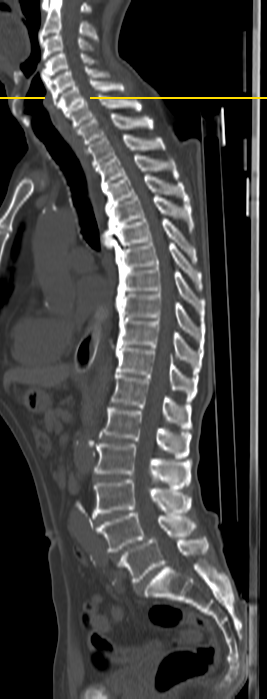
The yellow line on this side view shows where the following axial slice lies.
The line runs through the body of C6.
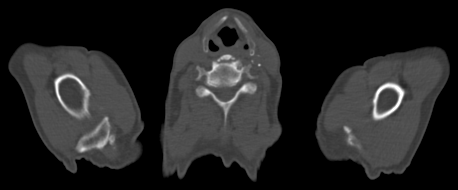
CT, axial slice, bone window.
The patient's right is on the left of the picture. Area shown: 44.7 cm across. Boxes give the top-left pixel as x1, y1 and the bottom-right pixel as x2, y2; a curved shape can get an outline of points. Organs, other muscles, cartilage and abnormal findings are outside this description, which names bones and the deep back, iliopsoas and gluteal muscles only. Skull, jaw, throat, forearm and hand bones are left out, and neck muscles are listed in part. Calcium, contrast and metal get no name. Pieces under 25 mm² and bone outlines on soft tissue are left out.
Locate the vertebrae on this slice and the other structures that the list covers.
On this slice:
Part of C5: x1=217 y1=55 x2=234 y2=60
C6: x1=195 y1=61 x2=257 y2=86
Part of C7: outline 246,82 252,82 256,89 240,92 229,106 226,115 224,115 223,107 218,105 211,95 197,94 198,86 205,87 220,101 225,102 229,101
Right clavicle: x1=108 y1=134 x2=114 y2=147
Left humerus: x1=371 y1=81 x2=404 y2=121
Right humerus: x1=54 y1=72 x2=91 y2=120
Left scapula: x1=343 y1=126 x2=359 y2=148
Right scapula: x1=77 y1=116 x2=110 y2=152
Left paraspinal muscles (part): x1=232 y1=106 x2=254 y2=134
Right paraspinal muscles (part): x1=190 y1=104 x2=217 y2=131